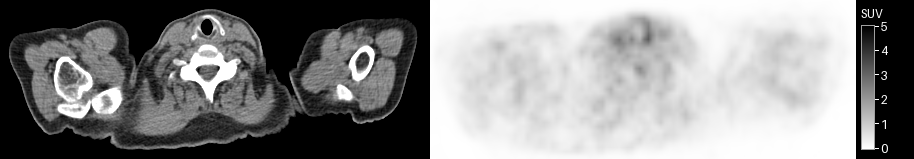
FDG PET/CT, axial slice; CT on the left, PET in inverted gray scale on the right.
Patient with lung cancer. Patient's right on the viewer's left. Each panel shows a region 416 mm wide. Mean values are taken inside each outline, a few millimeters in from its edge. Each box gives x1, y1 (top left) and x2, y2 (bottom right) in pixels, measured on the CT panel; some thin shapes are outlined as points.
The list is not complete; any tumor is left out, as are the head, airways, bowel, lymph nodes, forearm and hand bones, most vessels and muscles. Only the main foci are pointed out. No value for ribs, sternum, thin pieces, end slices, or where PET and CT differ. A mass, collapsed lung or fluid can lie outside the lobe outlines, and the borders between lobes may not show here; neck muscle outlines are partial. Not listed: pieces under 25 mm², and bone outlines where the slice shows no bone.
Lower neck.
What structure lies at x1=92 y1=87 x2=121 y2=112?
Right clavicle, mean SUV 0.7.
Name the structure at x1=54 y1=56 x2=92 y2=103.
Right humerus, mean SUV 0.8.
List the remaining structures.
Left humerus: x1=348 y1=45 x2=374 y2=82; mean SUV 0.7
Right scapula: x1=58 y1=96 x2=91 y2=118; mean SUV 0.7
Left scapula: x1=336 y1=85 x2=352 y2=100
Right paraspinal muscles (part): x1=174 y1=86 x2=201 y2=112; mean SUV 1.0
Left paraspinal muscles (part): x1=218 y1=87 x2=240 y2=111; mean SUV 0.9
Vertebrae (parts of two levels): x1=199 y1=46 x2=215 y2=51 and outline 194,53 201,58 215,58 220,53 225,62 240,59 233,74 215,86 212,101 208,100 198,81 182,77 182,66 173,61 180,59 189,64; mean SUV 1.2